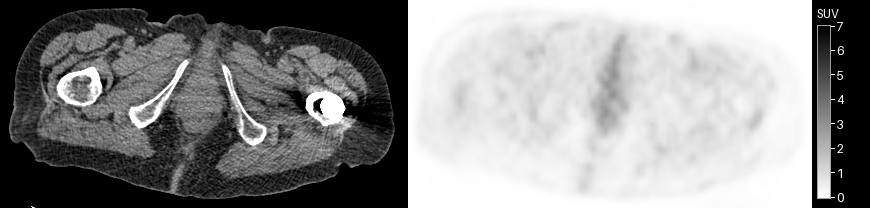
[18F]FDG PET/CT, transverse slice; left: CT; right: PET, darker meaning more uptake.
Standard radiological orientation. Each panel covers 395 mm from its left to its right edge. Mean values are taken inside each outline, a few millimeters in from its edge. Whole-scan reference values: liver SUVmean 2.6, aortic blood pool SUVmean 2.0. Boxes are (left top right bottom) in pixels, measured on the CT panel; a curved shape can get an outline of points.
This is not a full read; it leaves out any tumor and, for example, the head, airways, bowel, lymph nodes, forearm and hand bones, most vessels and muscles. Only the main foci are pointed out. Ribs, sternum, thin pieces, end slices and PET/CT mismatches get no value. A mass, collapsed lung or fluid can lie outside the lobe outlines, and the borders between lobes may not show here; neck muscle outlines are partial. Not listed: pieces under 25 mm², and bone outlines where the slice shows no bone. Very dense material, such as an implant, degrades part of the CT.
Pelvic level.
[{"structure": "left gluteus maximus", "location": "(221 134 334 176)", "uptake": "mean SUV 0.7"}, {"structure": "right gluteus maximus", "location": "(42 111 150 155)", "uptake": "mean SUV 0.7"}, {"structure": "right iliopsoas muscle", "location": "(94 59 104 69)"}, {"structure": "left ischiopubic ramus and ischium", "location": "outline 222,65 229,70 244,112 266,128 263,139 257,144 245,141 239,133", "uptake": "mean SUV 0.8"}, {"structure": "right ischiopubic ramus and ischium", "location": "outline 184,60 187,60 186,67 157,118 146,126 136,126 128,113 131,106 154,99 167,87", "uptake": "mean SUV 0.8"}, {"structure": "left femur", "location": "(306 91 344 125)", "uptake": "mean SUV 0.6"}, {"structure": "right femur", "location": "(56 67 101 106)", "uptake": "mean SUV 0.7"}]